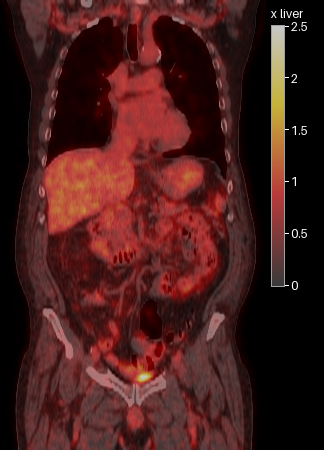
18F-FDG PET/CT, coronal reformat; fused image.
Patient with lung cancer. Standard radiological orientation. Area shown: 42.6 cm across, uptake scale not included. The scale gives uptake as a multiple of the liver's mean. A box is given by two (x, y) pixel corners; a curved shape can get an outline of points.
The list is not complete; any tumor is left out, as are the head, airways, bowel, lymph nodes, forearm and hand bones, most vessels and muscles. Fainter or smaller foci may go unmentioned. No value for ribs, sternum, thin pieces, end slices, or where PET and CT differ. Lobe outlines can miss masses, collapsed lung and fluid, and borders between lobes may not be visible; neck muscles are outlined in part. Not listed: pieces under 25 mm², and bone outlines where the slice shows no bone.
The plane lies in the middle of the trunk.
Anatomy and uptake:
Urinary bladder: (130, 372)-(152, 383); peak above 2.5 times the liver's mean, the top of the scale
Liver: (45, 150)-(140, 233); here 1.0 times the whole liver's mean
Left lower lobe: outline (186, 144) (223, 144) (225, 177) (219, 162) (215, 161) (214, 158) (210, 158) (209, 155) (196, 155) (195, 152) (164, 155) (164, 153) (170, 153) (171, 150) (181, 150); mean uptake 0.1 times the liver's
Right lower lobe: (46, 131)-(108, 165); mean uptake 0.2 times the liver's
Right middle lobe: (51, 94)-(110, 136); mean uptake 0.2 times the liver's
Left upper lobe: (155, 19)-(223, 143); mean uptake 0.2 times the liver's
Right upper lobe: (58, 19)-(121, 96); mean uptake 0.2 times the liver's
Pancreas: (106, 209)-(135, 249) and (158, 200)-(187, 218); mean uptake 0.7 times the liver's
Spleen: (215, 194)-(225, 211)
Stomach: (149, 159)-(202, 199); mean uptake 0.8 times the liver's
Myocardium: outline (169, 109) (179, 109) (186, 116) (191, 128) (190, 140) (180, 149) (161, 152) (160, 149) (156, 149) (154, 146) (156, 141) (159, 141) (160, 144) (172, 144) (173, 141) (178, 140) (182, 133) (177, 119) (173, 118) (172, 115) (168, 115); mean uptake 0.5 times the liver's
Left atrium: (119, 97)-(165, 140); mean uptake 0.8 times the liver's
Right atrium: (114, 128)-(133, 143); mean uptake 0.9 times the liver's
Left ventricle: (155, 116)-(181, 143); mean uptake 0.8 times the liver's
Aorta: (141, 47)-(158, 65); mean uptake 0.8 times the liver's
Left external iliac or femoral artery: (177, 350)-(182, 358)
Right external iliac artery: (90, 347)-(95, 352)
Left external iliac or femoral vein: (171, 356)-(180, 368)
Right external iliac or femoral vein: (92, 350)-(99, 361)
Inferior vena cava: (104, 134)-(135, 161); mean uptake 0.8 times the liver's
Portal and splenic vein: (118, 206)-(131, 215) and (149, 209)-(155, 218)
Pulmonary artery: (125, 69)-(159, 90); mean uptake 0.8 times the liver's
Left gluteus minimus: (215, 328)-(220, 333)
Right gluteus minimus: (47, 325)-(55, 355)
Left iliopsoas: (182, 322)-(211, 399); mean uptake 0.2 times the liver's
Right iliopsoas: (63, 325)-(89, 368) and (59, 375)-(76, 402); mean uptake 0.3 times the liver's
Left pubic bone: (136, 375)-(165, 405); mean uptake 0.4 times the liver's
Left ilium: (207, 312)-(223, 340); mean uptake 0.4 times the liver's
Right acetabulum and pubic bone: outline (89, 366) (98, 375) (107, 375) (110, 372) (114, 378) (118, 378) (123, 384) (133, 387) (133, 402) (131, 405) (128, 405) (125, 397) (118, 393) (117, 390) (114, 390) (113, 386) (104, 386) (95, 377) (91, 377) (89, 372) (86, 371); mean uptake 0.4 times the liver's
Right ilium: outline (44, 309) (52, 309) (58, 319) (63, 336) (72, 347) (70, 358) (66, 355) (66, 347) (63, 341) (59, 340) (53, 325) (44, 315); mean uptake 0.4 times the liver's
Left clavicle: (177, 0)-(182, 2)
Right clavicle: (81, 0)-(91, 5)
Right ribs: (87, 19)-(97, 27) and (73, 31)-(79, 36) and (61, 50)-(67, 58) and (55, 69)-(61, 77) and (51, 91)-(57, 99) and (49, 109)-(54, 118) and (45, 128)-(50, 140) and (42, 156)-(46, 165) and (39, 184)-(43, 196)
Left ribs: (172, 16)-(183, 24) and (193, 28)-(201, 36) and (207, 44)-(212, 52) and (213, 59)-(218, 68) and (216, 78)-(221, 86) and (219, 100)-(223, 108) and (221, 119)-(226, 133) and (225, 150)-(229, 161) and (228, 181)-(231, 193)
Increased uptake in or close to the urinary bladder lies at (140, 375)-(148, 380); peak above 2.5 times the liver's mean, the top of the scale.